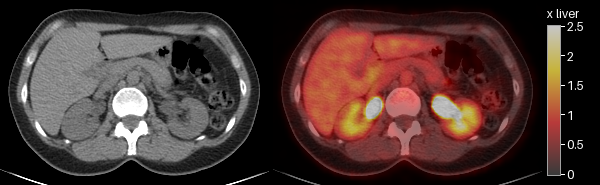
PET/CT with FDG, transverse slice; CT on the left, PET fused with CT on the right.
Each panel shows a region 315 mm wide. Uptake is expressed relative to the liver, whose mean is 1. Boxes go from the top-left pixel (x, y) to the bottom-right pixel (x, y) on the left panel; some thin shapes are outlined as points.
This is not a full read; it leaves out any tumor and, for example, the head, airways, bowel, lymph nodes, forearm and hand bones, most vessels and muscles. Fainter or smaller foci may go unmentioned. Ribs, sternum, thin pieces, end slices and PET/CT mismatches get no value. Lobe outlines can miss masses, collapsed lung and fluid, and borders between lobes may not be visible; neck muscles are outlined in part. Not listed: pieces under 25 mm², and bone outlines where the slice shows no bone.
The slice passes through the abdomen.
The left kidney is at (168, 98) to (208, 138), mean uptake 1.6 times the liver's. Right kidney, (63, 98) to (97, 138), mean uptake 1.6 times the liver's. Liver, (29, 26) to (172, 134), here 1.0 times the whole liver's mean. The pancreas is at (106, 60) to (169, 82), mean uptake 0.8 times the liver's. Stomach (152, 44) to (172, 66): mean uptake 0.6 times the liver's. The aorta is at (127, 70) to (140, 84). Inferior vena cava at (101, 76) to (117, 89). Left deep back muscles (138, 131) to (186, 160): mean uptake 0.4 times the liver's. The right deep back muscles are at (75, 135) to (125, 159), mean uptake 0.4 times the liver's. Left psoas: (150, 105) to (152, 114). Right psoas at (107, 109) to (111, 120). Vertebrae (parts of two levels) (113, 88) to (146, 116) and (139, 121) to (148, 133) and (113, 122) to (122, 135) and (119, 127) to (142, 154): mean uptake 0.7 times the liver's. The right ribs are at (22, 85) to (26, 101) and (35, 121) to (45, 135). The left ribs are at (240, 82) to (245, 93) and (226, 117) to (234, 130).
On PET there is increased uptake at (159, 96) to (197, 129), in or next to the left kidney (peak over 2.5 x liver, where the scale ends). On PET there is increased uptake at (93, 97) to (108, 118), in or next to the right kidney (peak over 2.5 x liver, where the scale ends).